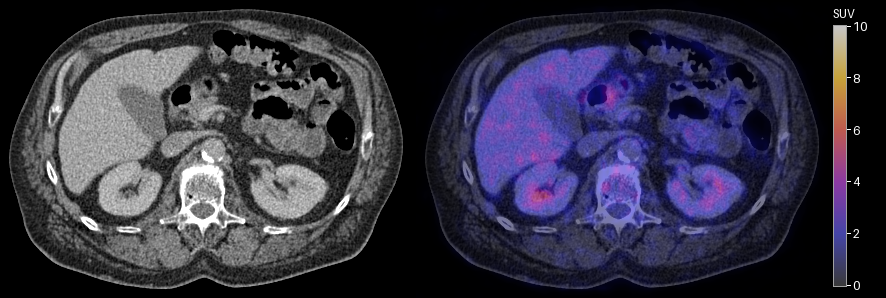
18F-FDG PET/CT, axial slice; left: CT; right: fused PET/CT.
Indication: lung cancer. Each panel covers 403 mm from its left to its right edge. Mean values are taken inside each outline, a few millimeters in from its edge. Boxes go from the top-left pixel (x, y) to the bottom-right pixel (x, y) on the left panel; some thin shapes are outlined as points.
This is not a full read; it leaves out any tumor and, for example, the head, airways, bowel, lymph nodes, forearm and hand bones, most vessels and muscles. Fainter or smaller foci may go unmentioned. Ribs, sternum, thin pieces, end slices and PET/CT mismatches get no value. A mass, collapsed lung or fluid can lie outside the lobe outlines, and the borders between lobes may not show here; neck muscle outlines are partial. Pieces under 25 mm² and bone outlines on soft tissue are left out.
Abdomen.
| Structure | Location | Uptake |
|---|---|---|
| gallbladder | (117, 85) to (163, 133) | SUVmean 1.7, below the liver |
| left kidney | (251, 165) to (327, 218) | SUVmean 2.6, similar to the liver |
| right kidney | (97, 162) to (161, 215) | SUVmean 2.6, similar to the liver |
| liver | (59, 45) to (199, 193) | SUVmean 2.4 |
| pancreas | (188, 96) to (216, 123) | SUVmean 2.4, similar to the liver |
| stomach | (190, 76) to (216, 96) | - |
| aorta | (200, 137) to (224, 159) | SUVmean 1.6, below the liver |
| inferior vena cava | (160, 131) to (189, 156) | SUVmean 1.5, below the liver |
| portal and splenic vein | (200, 105) to (223, 119) | - |
| left deep back muscles | (211, 225) to (287, 263) | SUVmean 0.7 |
| right deep back muscles | (113, 228) to (196, 266) | SUVmean 0.6 |
| left psoas | (233, 188) to (241, 206) | - |
| right psoas | (162, 188) to (172, 207) | - |
| vertebra | (160, 165) to (244, 233) | SUVmean 2.3 |
| right ribs | (48, 107) to (59, 123) and (47, 160) to (56, 183) and (80, 216) to (98, 229) and (117, 227) to (139, 232) | - |
| left ribs | (362, 133) to (372, 156) and (336, 194) to (349, 212) and (264, 227) to (290, 233) | - |
Increased uptake in or close to the left kidney lies at (299, 180) to (306, 192); peak SUV 4.6 in this picture. On PET there is increased uptake at (114, 190) to (134, 203), in or next to the right kidney (peak SUV 5.2 in this picture).